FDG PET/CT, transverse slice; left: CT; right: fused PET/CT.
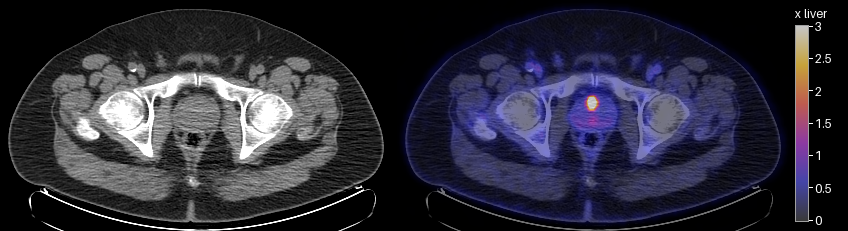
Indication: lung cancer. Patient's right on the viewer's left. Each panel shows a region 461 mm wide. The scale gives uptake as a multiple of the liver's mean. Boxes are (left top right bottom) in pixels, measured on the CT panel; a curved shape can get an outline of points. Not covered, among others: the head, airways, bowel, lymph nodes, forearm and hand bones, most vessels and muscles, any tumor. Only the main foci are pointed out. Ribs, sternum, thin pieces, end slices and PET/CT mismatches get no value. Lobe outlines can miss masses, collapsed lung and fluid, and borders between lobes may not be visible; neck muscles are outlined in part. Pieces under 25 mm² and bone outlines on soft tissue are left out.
The slice passes through the pelvis.
| Structure | Location | Uptake |
|---|---|---|
| left femoral artery | (257 65 264 73) | - |
| right femoral artery | (128 63 136 71) | - |
| left femoral vein | (249 67 256 80) | - |
| right femoral vein | (137 65 145 76) | - |
| left gluteus maximus | outline 327,139 331,139 334,144 332,156 299,183 235,200 222,198 215,188 214,182 219,176 241,169 286,164 314,150 | about 0.2 x liver |
| right gluteus maximus | (57 139 170 199) | about 0.2 x liver |
| right gluteus medius | (59 103 78 133) | about 0.4 x liver |
| left gluteus minimus | (298 98 308 123) | - |
| left iliopsoas muscle | (264 66 293 91) | about 0.3 x liver |
| right iliopsoas muscle | (101 66 125 83) | about 0.3 x liver |
| left pelvic bone | outline 201,75 259,90 260,96 247,104 244,115 250,123 274,135 240,159 243,142 240,106 222,96 221,87 217,83 200,83 | about 0.4 x liver |
| right pelvic bone | outline 189,74 195,75 195,80 177,84 174,93 160,98 153,106 150,131 152,155 144,154 119,133 120,130 137,126 148,118 146,100 133,90 | about 0.5 x liver |
| coccyx or lowest sacrum | (189 177 197 185) | - |
| left femur | (251 94 292 134) | about 0.1 x liver |
| right femur | (99 91 142 130) and (78 120 96 138) | about 0.2 x liver |
There is increased uptake at (190 96 200 109) (peak above the display maximum of 3 x liver).